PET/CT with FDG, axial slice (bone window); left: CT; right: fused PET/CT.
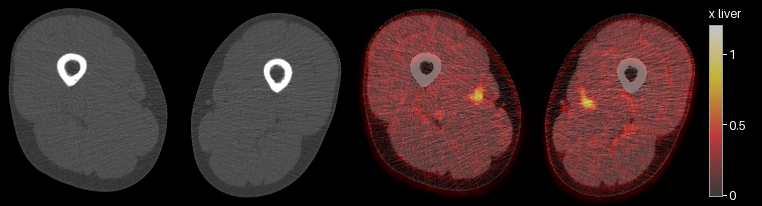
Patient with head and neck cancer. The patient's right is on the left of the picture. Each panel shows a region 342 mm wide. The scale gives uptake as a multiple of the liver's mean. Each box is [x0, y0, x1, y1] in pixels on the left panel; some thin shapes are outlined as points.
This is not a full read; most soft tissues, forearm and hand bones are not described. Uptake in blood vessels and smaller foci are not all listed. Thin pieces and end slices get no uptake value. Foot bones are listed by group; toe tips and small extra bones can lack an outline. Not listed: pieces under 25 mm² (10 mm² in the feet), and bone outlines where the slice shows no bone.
The slice passes through the thighs.
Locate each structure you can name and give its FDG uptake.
Left femur, [263, 57, 292, 93], mean uptake 0.1 times the liver's. Right femur [56, 52, 87, 87]: mean uptake 0.1 times the liver's.